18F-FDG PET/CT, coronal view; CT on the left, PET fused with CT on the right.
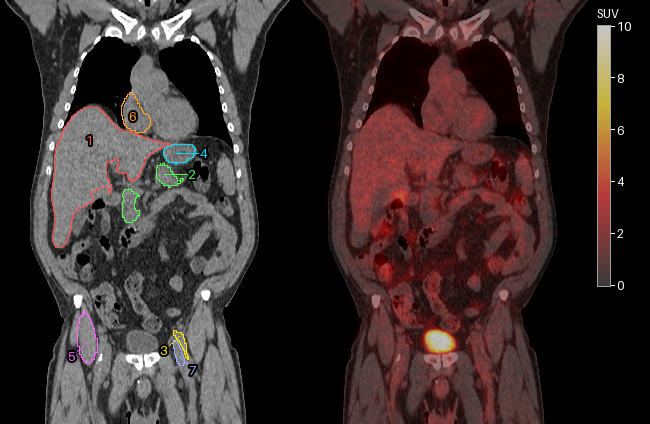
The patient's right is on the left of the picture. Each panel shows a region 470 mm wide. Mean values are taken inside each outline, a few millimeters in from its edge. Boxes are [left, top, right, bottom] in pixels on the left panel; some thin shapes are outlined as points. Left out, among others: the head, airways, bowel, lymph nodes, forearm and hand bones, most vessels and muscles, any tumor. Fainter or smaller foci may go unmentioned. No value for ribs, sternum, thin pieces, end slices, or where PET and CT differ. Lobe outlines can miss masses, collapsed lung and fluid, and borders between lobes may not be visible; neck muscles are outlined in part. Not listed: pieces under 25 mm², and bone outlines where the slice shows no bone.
The plane lies in the middle of the trunk.
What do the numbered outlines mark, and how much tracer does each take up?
1: liver, SUVmean 2.1
2: pancreas, SUVmean 1.6
3: left external iliac or femoral artery
4: stomach, SUVmean 1.5
5: right iliopsoas, SUVmean 1.2
6: right atrium, SUVmean 1.6
7: left femoral vein, SUVmean 1.5
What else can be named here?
Urinary bladder: [126, 330, 157, 352]; peak above SUV 10, the top of the scale
Gallbladder: [72, 208, 85, 230]; SUVmean 1.5
Left lower lobe: [206, 133, 231, 145]
Right lower lobe: [65, 111, 75, 123]
Right middle lobe: [70, 86, 129, 127]; SUVmean 0.5
Left upper lobe: [159, 41, 226, 134]; SUVmean 0.4
Right upper lobe: [77, 38, 139, 89]; SUVmean 0.4
Spleen: [217, 154, 234, 194]; SUVmean 1.6
Myocardium: outline 168,96 186,99 197,114 196,127 179,140 162,138 156,134 152,123 153,116 158,122 158,127 171,135 182,133 189,127 191,114 187,107 181,102 166,102 165,99; SUVmean 1.2
Left ventricle: [152, 101, 190, 134]; SUVmean 1.8
Aorta: [130, 56, 156, 110]; SUVmean 1.7
Right external iliac or femoral artery: [93, 336, 106, 372]
Right external iliac or femoral vein: [101, 343, 111, 370]; SUVmean 1.4
Portal and splenic vein: [129, 186, 142, 194] and [152, 180, 159, 188] and [110, 159, 117, 164]
Pulmonary artery: [151, 69, 167, 91]; SUVmean 1.6
Left iliopsoas: [187, 304, 210, 359]; SUVmean 1.0
Left pubic bone: [143, 353, 158, 367]; SUVmean 1.7
Left ilium: [201, 289, 209, 299]
Right pubic bone: [126, 355, 141, 369]; SUVmean 1.5
Right ilium: [74, 295, 81, 307]
Left clavicle: [161, 9, 189, 38]; SUVmean 1.4
Right clavicle: [112, 9, 136, 33]; SUVmean 1.3
Sternum: [137, 26, 144, 37] and [152, 28, 159, 38]
Right ribs: [106, 26, 121, 37] and [95, 38, 99, 42] and [81, 53, 85, 59] and [74, 68, 78, 76] and [71, 86, 75, 93] and [65, 103, 69, 110] and [58, 120, 62, 128] and [49, 143, 53, 149] and [46, 167, 50, 173]
Left ribs: [174, 32, 183, 40] and [191, 36, 198, 44] and [207, 53, 212, 59] and [215, 68, 219, 76] and [218, 86, 222, 93] and [222, 103, 226, 112] and [228, 124, 233, 130] and [234, 144, 237, 151] and [237, 169, 239, 177]
There is increased uptake at [99, 193, 106, 200] (peak SUV 4.8 in this picture).